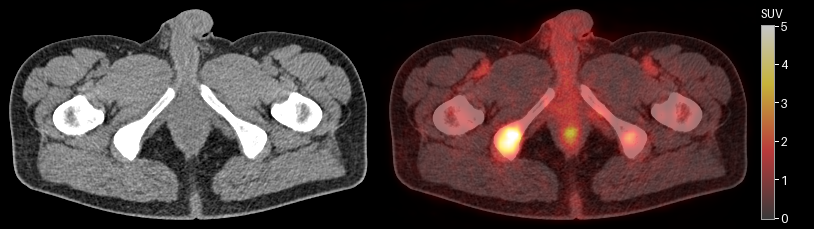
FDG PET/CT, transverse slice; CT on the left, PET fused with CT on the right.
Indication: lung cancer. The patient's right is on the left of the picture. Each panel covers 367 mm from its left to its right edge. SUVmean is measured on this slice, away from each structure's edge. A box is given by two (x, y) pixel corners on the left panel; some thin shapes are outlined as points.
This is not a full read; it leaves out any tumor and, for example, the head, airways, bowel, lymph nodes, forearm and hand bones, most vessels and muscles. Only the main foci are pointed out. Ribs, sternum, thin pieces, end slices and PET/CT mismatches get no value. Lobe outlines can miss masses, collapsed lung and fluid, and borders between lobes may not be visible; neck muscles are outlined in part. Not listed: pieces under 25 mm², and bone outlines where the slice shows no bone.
Pelvic level.
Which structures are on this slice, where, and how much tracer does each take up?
On this slice:
Left gluteus maximus: (215, 143)-(338, 199); SUVmean about 0.6
Right gluteus maximus: (42, 144)-(174, 199); SUVmean about 0.6
Left iliopsoas: (279, 81)-(291, 92)
Right iliopsoas: (83, 84)-(93, 97)
Left inferior pubic (ischiopubic) ramus and ischium: outline (201, 86) (206, 86) (238, 120) (265, 131) (265, 145) (254, 157) (247, 156) (235, 129) (204, 101); SUVmean about 1.6
Right inferior pubic (ischiopubic) ramus and ischium: outline (167, 89) (172, 89) (174, 94) (140, 135) (134, 157) (127, 159) (115, 147) (115, 134) (145, 117); SUVmean about 3.7
Left femur: (272, 92)-(321, 131); SUVmean about 1.1
Right femur: (53, 95)-(103, 134); SUVmean about 1.1